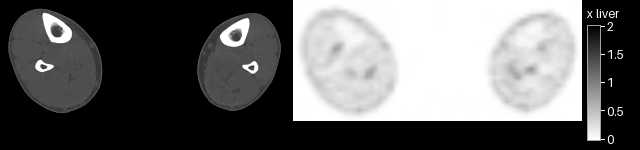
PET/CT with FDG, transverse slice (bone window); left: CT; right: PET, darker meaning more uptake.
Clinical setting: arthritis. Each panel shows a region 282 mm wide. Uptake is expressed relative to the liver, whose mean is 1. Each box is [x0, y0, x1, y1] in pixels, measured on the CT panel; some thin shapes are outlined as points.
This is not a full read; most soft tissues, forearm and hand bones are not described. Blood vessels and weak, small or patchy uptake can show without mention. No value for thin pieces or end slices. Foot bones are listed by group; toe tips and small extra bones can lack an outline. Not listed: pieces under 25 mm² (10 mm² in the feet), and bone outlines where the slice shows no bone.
The slice passes through the lower legs.
Outlined structures:
- Left fibula: [242, 60, 258, 73]
- Right fibula: [35, 59, 54, 73]
- Left tibia: [219, 17, 250, 47]; about 0.1 x liver
- Right tibia: [42, 13, 72, 44]; about 0.1 x liver